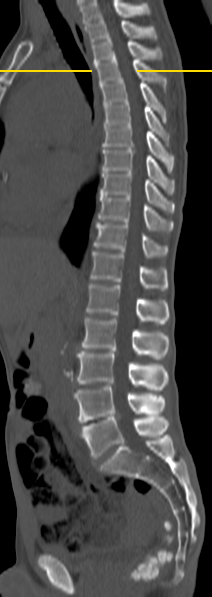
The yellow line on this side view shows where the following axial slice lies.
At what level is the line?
The line crosses the T4 vertebral body.
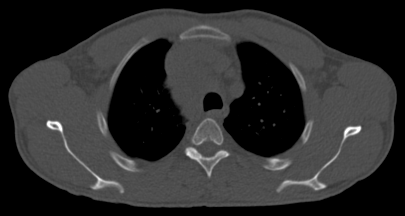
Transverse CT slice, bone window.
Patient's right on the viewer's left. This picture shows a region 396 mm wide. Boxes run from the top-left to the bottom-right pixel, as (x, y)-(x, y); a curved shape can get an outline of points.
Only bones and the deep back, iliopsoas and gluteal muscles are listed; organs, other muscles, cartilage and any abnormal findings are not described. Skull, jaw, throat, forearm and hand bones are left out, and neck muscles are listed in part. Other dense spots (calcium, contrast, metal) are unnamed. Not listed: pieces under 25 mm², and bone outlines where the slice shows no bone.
T4: (191, 119)-(222, 146) and outline (188, 150) (196, 151) (203, 157) (215, 156) (219, 151) (227, 151) (230, 155) (220, 159) (208, 176) (196, 159) (186, 155). Left rib 2: (290, 65)-(305, 90). Left rib 3 at (302, 121)-(311, 144). The left rib 4 is at (264, 158)-(289, 170). The right rib 2 is at (110, 40)-(146, 88). The right rib 3 is at (98, 112)-(106, 136). Right rib 4: (112, 152)-(138, 171). Sternum at (181, 24)-(228, 40). Left scapula: outline (355, 125) (361, 127) (360, 131) (343, 142) (335, 159) (318, 175) (324, 187) (314, 189) (296, 184) (277, 190) (286, 179) (305, 180) (312, 177) (335, 155) (345, 128). Right scapula at outline (48, 120) (61, 124) (69, 149) (84, 164) (103, 179) (119, 182) (123, 191) (114, 187) (93, 188) (95, 177) (67, 151) (60, 133) (47, 127). Left paraspinal muscles at (215, 160)-(246, 188). Right paraspinal muscles: (167, 161)-(204, 191).